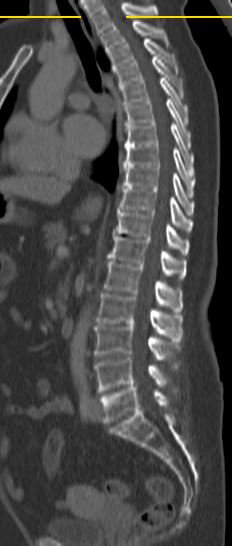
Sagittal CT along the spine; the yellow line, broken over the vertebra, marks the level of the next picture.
The line crosses the T1 vertebral body.
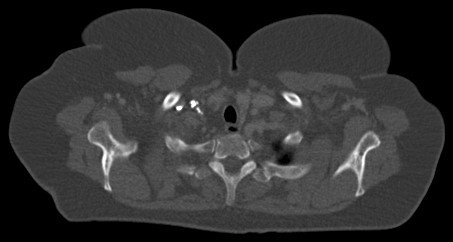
Transverse CT slice, bone window.
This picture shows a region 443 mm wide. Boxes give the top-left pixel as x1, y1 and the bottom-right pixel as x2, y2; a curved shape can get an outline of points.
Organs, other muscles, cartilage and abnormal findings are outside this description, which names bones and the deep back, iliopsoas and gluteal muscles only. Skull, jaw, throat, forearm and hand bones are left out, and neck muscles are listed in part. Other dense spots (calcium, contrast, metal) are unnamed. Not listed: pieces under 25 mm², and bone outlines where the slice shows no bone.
Structures:
- Part of C7: x1=220 y1=134 x2=239 y2=139
- T1 vertebra: outline 210,162 221,163 230,176 236,176 242,166 252,166 252,170 236,183 235,196 230,204 227,202 227,185 208,164 and x1=214 y1=140 x2=249 y2=159
- Part of T2: x1=243 y1=162 x2=269 y2=181 and x1=196 y1=168 x2=209 y2=178
- Left 1st rib: x1=283 y1=131 x2=301 y2=144
- Left 2nd rib: x1=261 y1=163 x2=309 y2=178
- Right 1st rib: x1=165 y1=136 x2=214 y2=153
- Right 2nd rib: x1=179 y1=166 x2=195 y2=173
- Left clavicle: x1=282 y1=91 x2=302 y2=108
- Right clavicle: x1=162 y1=91 x2=180 y2=111
- Left scapula: outline 369,130 378,135 380,143 365,157 363,193 356,196 355,175 351,171 335,174 345,153
- Right scapula: outline 100,122 107,123 119,141 134,141 137,145 126,158 116,161 110,168 110,190 104,187 102,151 88,139 90,129
- Left deep back muscles: x1=237 y1=179 x2=267 y2=204
- Right deep back muscles: x1=194 y1=176 x2=224 y2=201